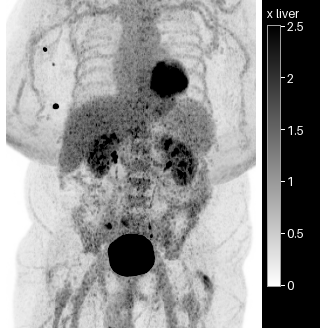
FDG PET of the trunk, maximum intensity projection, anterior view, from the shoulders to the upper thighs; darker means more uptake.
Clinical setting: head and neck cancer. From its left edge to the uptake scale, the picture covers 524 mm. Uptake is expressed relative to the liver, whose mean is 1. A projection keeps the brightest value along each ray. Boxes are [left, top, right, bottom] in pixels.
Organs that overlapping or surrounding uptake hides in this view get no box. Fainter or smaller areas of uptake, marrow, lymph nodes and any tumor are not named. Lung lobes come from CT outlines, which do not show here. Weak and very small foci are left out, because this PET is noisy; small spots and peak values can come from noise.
Visible uptake, head to foot:
- Heart: [113, 58, 189, 104]; peak above 2.5 times the liver's mean, the top of the scale
- Liver: [60, 96, 171, 182]; projected value about 1.5 x the liver's mean
- Spleen: [155, 99, 213, 160]; projected value about 1.2 x the liver's mean
- Left kidney: [155, 131, 199, 187]; peak above 2.5 times the liver's mean, the top of the scale
- Right kidney: [83, 129, 124, 180]; peak above 2.5 times the liver's mean, the top of the scale
- Urinary bladder: [107, 239, 155, 276]; peak above 2.5 times the liver's mean, the top of the scale
Further areas of uptake project over the abdomen or pelvis at [108, 233, 153, 251] and [104, 222, 112, 230]; highest among them: peak above 2.5 times the liver's mean, the top of the scale.